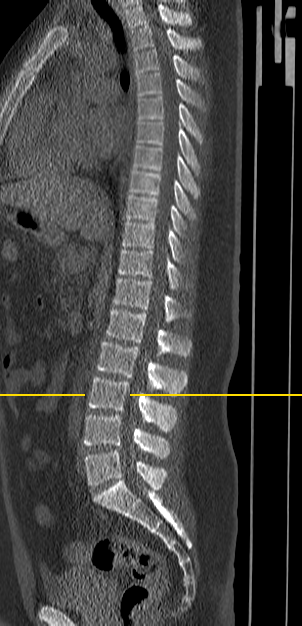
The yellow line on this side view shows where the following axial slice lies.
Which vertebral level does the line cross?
The line runs through the body of L3.
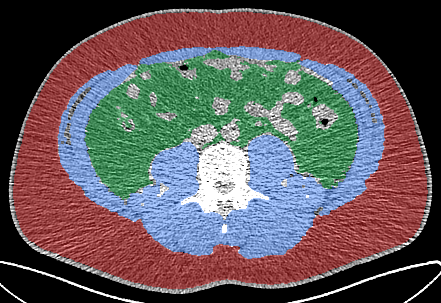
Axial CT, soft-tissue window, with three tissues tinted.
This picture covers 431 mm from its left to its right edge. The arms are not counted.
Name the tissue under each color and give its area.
Blue: skeletal muscle, 220 cm²
Red: subcutaneous fat, 387 cm²
Green: visceral fat, 188 cm²